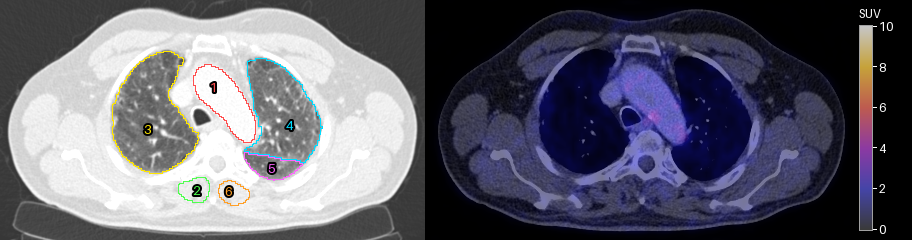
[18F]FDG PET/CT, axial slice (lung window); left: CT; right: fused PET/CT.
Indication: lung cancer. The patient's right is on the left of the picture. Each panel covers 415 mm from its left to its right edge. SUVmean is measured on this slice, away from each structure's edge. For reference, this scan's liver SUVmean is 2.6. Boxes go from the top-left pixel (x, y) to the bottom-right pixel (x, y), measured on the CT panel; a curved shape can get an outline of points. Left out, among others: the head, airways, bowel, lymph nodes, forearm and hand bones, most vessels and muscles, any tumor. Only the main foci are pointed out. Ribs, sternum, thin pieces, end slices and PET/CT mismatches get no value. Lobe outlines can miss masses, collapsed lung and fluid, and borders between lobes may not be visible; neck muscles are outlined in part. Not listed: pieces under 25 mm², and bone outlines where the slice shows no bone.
Chest.
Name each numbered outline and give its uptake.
1: aorta, mean SUV 2.1, below the liver
2: right paraspinal muscles, mean SUV 0.8
3: upper lobe of the right lung, mean SUV 0.8, well below the liver
4: upper lobe of the left lung, mean SUV 0.9, well below the liver
5: lower lobe of the left lung, mean SUV 0.8, well below the liver
6: left paraspinal muscles, mean SUV 1.1
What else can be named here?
Left scapula: outline (357, 149) (366, 150) (368, 155) (355, 159) (348, 174) (321, 196) (320, 208) (315, 210) (297, 204) (288, 205) (285, 210) (283, 208) (282, 202) (285, 199) (297, 203) (323, 191) (347, 170) (351, 155)
Right scapula: outline (65, 150) (77, 150) (87, 171) (98, 181) (134, 197) (144, 194) (151, 205) (147, 206) (138, 199) (126, 199) (115, 207) (108, 207) (106, 203) (111, 199) (110, 193) (87, 176) (77, 158) (63, 158)
Sternum: (193, 35) to (230, 54)
Vertebrae (parts of two levels): (201, 131) to (231, 153) and outline (230, 151) (232, 165) (251, 181) (248, 187) (231, 176) (215, 179) (208, 173) (199, 173) (191, 179) (183, 180) (181, 177) (202, 163) (209, 154) (214, 154) (208, 157) (209, 168) (220, 174) (227, 163) (226, 158) (219, 154)
Right ribs: (110, 49) to (152, 96) and outline (198, 148) (201, 150) (200, 158) (179, 178) (158, 183) (150, 183) (147, 180) (162, 177) (167, 172) (183, 165) (195, 155) and (109, 149) to (128, 174)
Left ribs: (264, 52) to (302, 80) and (320, 121) to (329, 154) and (236, 149) to (257, 181) and outline (310, 166) (314, 166) (314, 170) (305, 182) (288, 190) (276, 190) (275, 188) (280, 188)